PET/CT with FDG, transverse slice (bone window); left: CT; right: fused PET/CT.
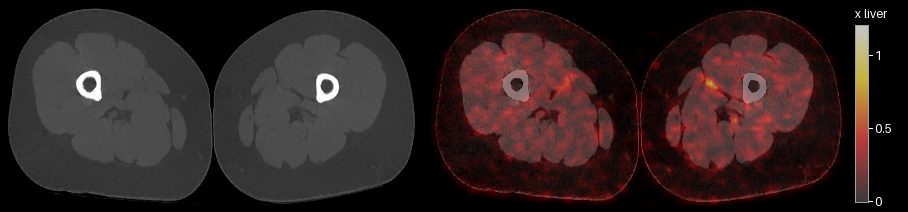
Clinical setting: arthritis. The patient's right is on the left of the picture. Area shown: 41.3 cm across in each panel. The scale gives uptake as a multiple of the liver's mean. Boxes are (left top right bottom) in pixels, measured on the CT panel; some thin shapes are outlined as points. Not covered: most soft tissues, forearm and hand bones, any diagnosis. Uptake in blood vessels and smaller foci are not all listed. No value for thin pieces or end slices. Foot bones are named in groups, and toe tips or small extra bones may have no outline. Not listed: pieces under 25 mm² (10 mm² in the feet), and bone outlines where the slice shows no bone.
Thigh level.
[{"structure": "left femur", "location": "(316 71 339 101)", "uptake": "mean uptake 0.1 times the liver's"}, {"structure": "right femur", "location": "(74 68 101 100)", "uptake": "mean uptake 0.1 times the liver's"}]